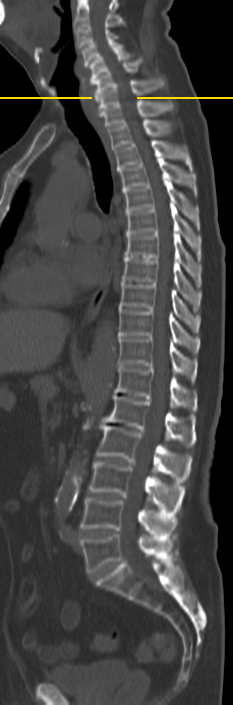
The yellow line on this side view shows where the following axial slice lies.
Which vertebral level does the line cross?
The line crosses the C7 vertebral body.
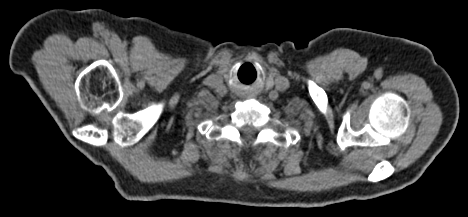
CT, axial slice, soft-tissue window.
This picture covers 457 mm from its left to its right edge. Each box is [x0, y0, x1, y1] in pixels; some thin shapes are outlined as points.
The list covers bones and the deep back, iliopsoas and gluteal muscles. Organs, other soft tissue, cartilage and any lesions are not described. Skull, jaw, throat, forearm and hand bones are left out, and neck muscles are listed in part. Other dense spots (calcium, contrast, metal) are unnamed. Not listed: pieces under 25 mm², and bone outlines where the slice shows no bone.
C7 vertebra: [231, 100, 270, 125] and [226, 134, 242, 145] and [255, 134, 267, 143]. The part of T1 is at [206, 126, 237, 139] and [260, 129, 288, 147]. Left 1st rib at [287, 130, 299, 142]. Right 1st rib at [198, 121, 211, 133]. The left clavicle is at [308, 81, 327, 114]. The right clavicle is at [113, 104, 161, 145]. The left humerus is at [368, 92, 409, 140]. The right humerus is at [75, 59, 123, 115]. Left scapula at [337, 113, 389, 150] and [369, 161, 393, 181]. Right scapula at [74, 124, 106, 145] and [107, 113, 117, 122]. The left deep back muscles (part) are at [254, 144, 280, 176]. Right deep back muscles (part) at [208, 141, 237, 168].